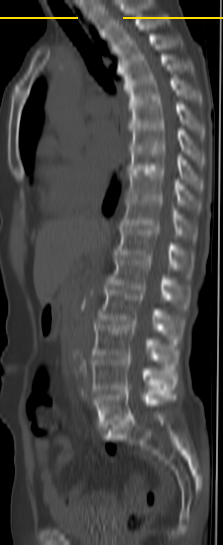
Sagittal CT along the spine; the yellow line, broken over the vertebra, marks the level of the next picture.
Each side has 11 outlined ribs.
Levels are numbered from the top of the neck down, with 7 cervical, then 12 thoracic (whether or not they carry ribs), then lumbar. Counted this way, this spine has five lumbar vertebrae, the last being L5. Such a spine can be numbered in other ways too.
The line crosses the T2 vertebral body.
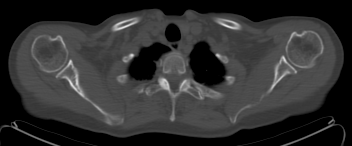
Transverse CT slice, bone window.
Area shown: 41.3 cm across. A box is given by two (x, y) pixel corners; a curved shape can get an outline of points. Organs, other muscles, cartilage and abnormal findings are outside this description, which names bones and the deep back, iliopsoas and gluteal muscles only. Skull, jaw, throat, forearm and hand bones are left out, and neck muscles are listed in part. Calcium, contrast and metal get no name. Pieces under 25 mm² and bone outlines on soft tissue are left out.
Structures:
- T2 vertebra: (163, 55)-(185, 73) and (169, 90)-(177, 98)
- Part of T3: (146, 78)-(169, 95) and (179, 80)-(201, 99) and (170, 98)-(174, 120)
- Left 1st rib: (216, 54)-(227, 63)
- Left 2nd rib: (225, 77)-(234, 84)
- Left 3rd rib: outline (190, 79) (211, 88) (222, 96) (220, 98) (212, 98) (203, 95) (199, 89) (190, 83)
- Right 1st rib: (122, 54)-(134, 62)
- Right 2nd rib: (117, 75)-(127, 82)
- Right 3rd rib: (137, 88)-(145, 92)
- Left clavicle: (217, 19)-(241, 29)
- Right clavicle: (111, 18)-(137, 31)
- Left humerus: (285, 30)-(322, 68)
- Right humerus: (31, 34)-(68, 72)
- Left scapula: outline (282, 55) (295, 67) (296, 72) (287, 74) (260, 99) (271, 84) (273, 65) and (231, 104)-(254, 121)
- Right scapula: outline (68, 59) (79, 69) (80, 82) (87, 95) (106, 111) (117, 115) (119, 120) (114, 119) (110, 123) (106, 121) (64, 78) (56, 76)
- Left deep back muscles: (178, 94)-(199, 117)
- Right deep back muscles: (145, 91)-(169, 114)